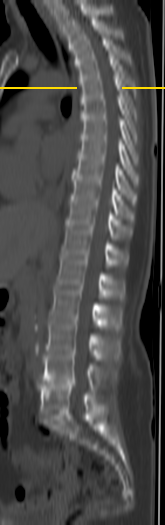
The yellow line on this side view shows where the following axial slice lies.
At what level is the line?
The slice is at T5.
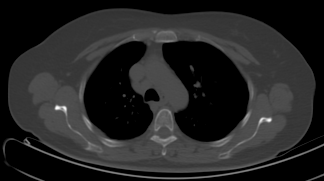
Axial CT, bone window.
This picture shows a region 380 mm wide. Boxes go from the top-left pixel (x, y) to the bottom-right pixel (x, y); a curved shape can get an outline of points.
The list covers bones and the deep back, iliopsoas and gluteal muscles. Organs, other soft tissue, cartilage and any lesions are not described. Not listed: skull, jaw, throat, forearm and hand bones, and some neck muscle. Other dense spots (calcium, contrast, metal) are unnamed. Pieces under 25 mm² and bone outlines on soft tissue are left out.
Anatomy:
- Part of T4: (162, 149) to (165, 154)
- T5: (154, 109) to (173, 130) and (150, 135) to (176, 146)
- Left rib 2: (213, 43) to (222, 50)
- Left rib 3: (248, 81) to (253, 98)
- Left rib 4: (242, 111) to (250, 126)
- Left rib 5: (210, 136) to (230, 146)
- Right rib 3: (79, 81) to (84, 101)
- Right rib 4: (83, 115) to (91, 130)
- Right rib 5: (102, 138) to (122, 146)
- Sternum: (156, 30) to (176, 42)
- Left scapula: outline (261, 117) (269, 117) (271, 120) (269, 122) (262, 122) (254, 135) (236, 146) (228, 156) (220, 156) (221, 153) (250, 137) (256, 130)
- Right scapula: outline (56, 105) (64, 105) (70, 126) (88, 141) (100, 146) (101, 150) (88, 148) (85, 140) (69, 127) (65, 114) (61, 110) (55, 109)
- Left paraspinal muscles: (167, 142) to (190, 157)
- Right paraspinal muscles: (137, 142) to (160, 155)